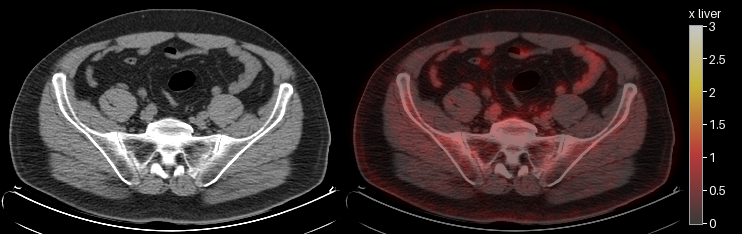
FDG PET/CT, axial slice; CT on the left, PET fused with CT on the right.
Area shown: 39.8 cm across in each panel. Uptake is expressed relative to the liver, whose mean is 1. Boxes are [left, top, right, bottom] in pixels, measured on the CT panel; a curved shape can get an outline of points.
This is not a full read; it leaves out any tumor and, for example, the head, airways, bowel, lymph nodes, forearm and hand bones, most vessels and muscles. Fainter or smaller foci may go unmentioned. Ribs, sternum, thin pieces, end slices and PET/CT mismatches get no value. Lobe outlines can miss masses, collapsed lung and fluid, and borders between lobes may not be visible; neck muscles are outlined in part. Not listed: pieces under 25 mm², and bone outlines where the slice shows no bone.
Pelvis.
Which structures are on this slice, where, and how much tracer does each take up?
Left iliac artery: [200, 112, 207, 117]. The right iliac artery is at [146, 104, 154, 110]. Left iliac vein: [190, 117, 206, 127]. Right iliac vein at [140, 109, 152, 121]. The left paraspinal muscles are at [174, 176, 193, 194], about 0.3 x liver. The right paraspinal muscles are at [140, 175, 163, 193], about 0.2 x liver. Left gluteus maximus, [207, 162, 287, 201], about 0.2 x liver. The right gluteus maximus is at [49, 155, 124, 198], about 0.2 x liver. Left gluteus medius, outline 294,100 301,110 300,129 294,145 277,156 238,171 229,171 240,157 284,124, about 0.3 x liver. Right gluteus medius outline 43,97 49,101 58,119 103,158 105,165 102,168 93,167 55,149 43,139 38,118 39,103: about 0.3 x liver. Right gluteus minimus: [50, 90, 71, 127]. Left iliopsoas muscle, [207, 91, 277, 135], about 0.2 x liver. Right iliopsoas muscle [68, 89, 135, 131]: about 0.3 x liver. The left iliac bone is at outline 285,83 291,86 292,92 279,121 240,153 216,180 208,185 198,184 200,171 218,150 222,136 241,139 259,130 273,113 280,87, about 0.4 x liver. The right iliac bone is at outline 58,73 64,75 66,96 75,115 97,132 117,134 117,141 134,170 132,183 123,181 102,152 63,114 52,81 53,76, about 0.5 x liver. The sacrum is at [118, 127, 219, 177] and [174, 166, 183, 175], about 0.4 x liver. Vertebra: [150, 120, 188, 127].